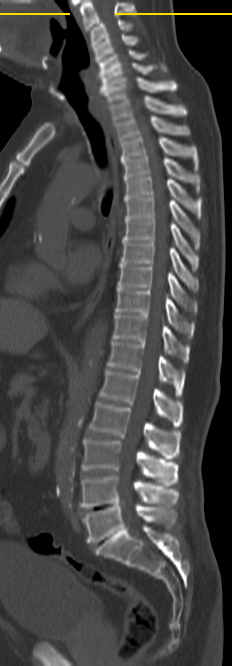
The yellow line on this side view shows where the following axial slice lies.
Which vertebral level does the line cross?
The line runs through the body of C2.
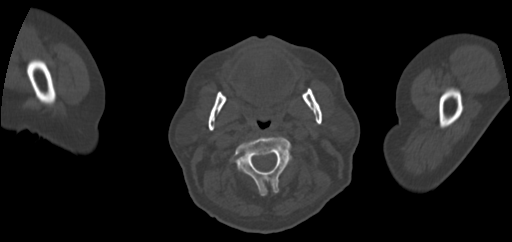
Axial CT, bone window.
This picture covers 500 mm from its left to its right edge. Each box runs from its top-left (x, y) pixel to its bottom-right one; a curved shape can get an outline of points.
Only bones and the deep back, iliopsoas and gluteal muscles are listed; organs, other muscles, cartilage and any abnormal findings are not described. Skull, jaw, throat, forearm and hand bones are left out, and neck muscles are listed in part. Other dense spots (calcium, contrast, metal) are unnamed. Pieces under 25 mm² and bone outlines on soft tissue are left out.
On this slice:
C2 vertebra: (234, 138) to (290, 195)
Left humerus: (438, 87) to (462, 128)
Right humerus: (27, 57) to (55, 105)